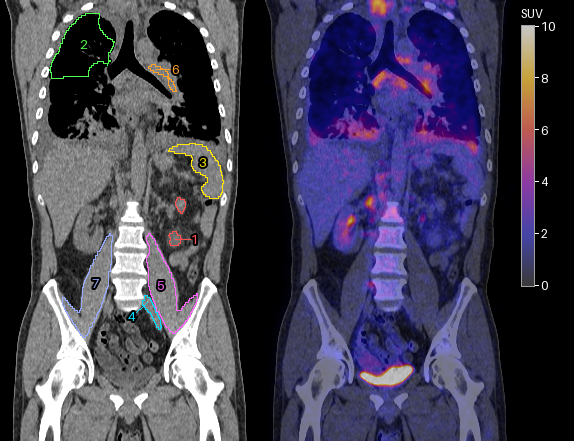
PET/CT with FDG, coronal view; left: CT; right: fused PET/CT.
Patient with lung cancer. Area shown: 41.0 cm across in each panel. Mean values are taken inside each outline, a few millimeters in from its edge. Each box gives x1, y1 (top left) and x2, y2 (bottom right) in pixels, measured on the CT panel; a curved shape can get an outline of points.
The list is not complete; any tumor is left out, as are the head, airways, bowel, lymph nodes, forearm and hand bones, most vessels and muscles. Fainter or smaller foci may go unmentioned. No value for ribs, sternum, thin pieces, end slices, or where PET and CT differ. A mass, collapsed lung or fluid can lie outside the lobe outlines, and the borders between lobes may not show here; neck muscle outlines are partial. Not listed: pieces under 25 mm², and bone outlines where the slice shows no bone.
The plane lies in the middle of the trunk.
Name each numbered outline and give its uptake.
1: left kidney
2: upper lobe of the right lung, mean SUV 1.5, below the liver
3: spleen, mean SUV 2.1, similar to the liver
4: left iliac vein, mean SUV 1.0, below the liver
5: left iliopsoas muscle, mean SUV 0.7
6: pulmonary artery
7: right iliopsoas muscle, mean SUV 0.9
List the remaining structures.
Left adrenal: x1=159 y1=173 x2=169 y2=185
Right adrenal: x1=107 y1=175 x2=112 y2=187
Bladder: x1=103 y1=368 x2=154 y2=386; peak above the display maximum of SUV 10
Right kidney: x1=73 y1=205 x2=102 y2=252; mean SUV 2.7, above the liver
Liver: x1=40 y1=146 x2=111 y2=247; mean SUV 2.1
Stomach with its contents: x1=154 y1=154 x2=173 y2=170; mean SUV 2.1, similar to the liver
Left atrium: x1=122 y1=92 x2=141 y2=108; mean SUV 2.5, above the liver
Aorta: x1=130 y1=128 x2=146 y2=194 and x1=137 y1=39 x2=153 y2=55; mean SUV 2.1, similar to the liver
Right iliac vein: x1=103 y1=297 x2=110 y2=312
Left gluteus medius: x1=207 y1=295 x2=231 y2=371; mean SUV 0.7
Right gluteus medius: x1=22 y1=295 x2=49 y2=382; mean SUV 0.6
Left gluteus minimus: outline 202,315 206,317 207,348 218,368 218,372 215,374 210,371 205,358 200,352 197,341 197,327; mean SUV 0.7
Right gluteus minimus: outline 51,312 57,315 61,337 59,338 58,350 55,356 47,366 47,369 39,376 51,339 49,320; mean SUV 0.7
Left iliac bone and acetabulum: outline 205,278 212,281 216,292 201,313 198,327 196,328 196,348 200,356 196,359 185,357 177,361 172,367 169,367 168,382 166,382 164,378 164,360 175,336 185,326 194,311 201,294 202,281; mean SUV 1.0
Left pubis: x1=134 y1=392 x2=147 y2=406
Right iliac bone and acetabulum: outline 48,280 54,281 56,296 60,305 70,324 86,345 92,364 91,382 87,380 89,373 77,361 59,361 57,357 61,344 59,321 42,292; mean SUV 1.1
Right pubis: x1=110 y1=394 x2=122 y2=408
Sacrum: x1=126 y1=308 x2=133 y2=309
Left femur: x1=172 y1=357 x2=223 y2=440; mean SUV 0.6
Right femur: x1=35 y1=358 x2=84 y2=440; mean SUV 0.6
Vertebrae (parts of four levels): x1=122 y1=203 x2=140 y2=220 and x1=115 y1=225 x2=145 y2=247 and x1=111 y1=251 x2=145 y2=273 and x1=113 y1=278 x2=145 y2=299; mean SUV 2.4 away from the foci
Right ribs: x1=81 y1=4 x2=92 y2=8 and x1=64 y1=15 x2=72 y2=22 and x1=52 y1=32 x2=59 y2=40 and x1=46 y1=49 x2=52 y2=57 and x1=42 y1=68 x2=47 y2=76 and x1=39 y1=88 x2=45 y2=98 and x1=36 y1=109 x2=41 y2=119 and x1=32 y1=131 x2=37 y2=143 and x1=34 y1=160 x2=36 y2=172 and x1=38 y1=193 x2=42 y2=204
Left ribs: x1=165 y1=2 x2=174 y2=8 and x1=184 y1=13 x2=192 y2=18 and x1=201 y1=28 x2=206 y2=37 and x1=207 y1=43 x2=213 y2=52 and x1=211 y1=60 x2=216 y2=68 and x1=214 y1=79 x2=218 y2=91 and x1=219 y1=105 x2=223 y2=115 and x1=224 y1=129 x2=230 y2=142 and x1=227 y1=160 x2=231 y2=170 and x1=221 y1=193 x2=225 y2=204
On PET there is increased uptake at x1=81 y1=214 x2=94 y2=239, in or next to the right kidney (SUV up to 9.0 here).
There is a focus of increased uptake in the lower neck, near the midline (SUV up to 8.3 here), at x1=108 y1=0 x2=133 y2=18. Focal uptake in the chest, left of the midline, next to the pulmonary artery, at x1=153 y1=75 x2=172 y2=95: SUV up to 7.3 here. An area of increased uptake lies in the chest, near the midline, covering x1=111 y1=69 x2=152 y2=89; SUV up to 7.2 here. There is a focus of increased uptake in the chest, left of the midline, next to the aorta (SUV up to 6.3 here), at x1=133 y1=54 x2=153 y2=65. There is a focus of increased uptake in the chest, right of the midline (SUV up to 6.1 here), at x1=83 y1=124 x2=117 y2=138. Focal uptake in the chest, left of the midline, at x1=156 y1=124 x2=179 y2=140: SUV up to 5.5 here.
There is increased uptake at x1=205 y1=137 x2=216 y2=153, x1=104 y1=195 x2=114 y2=211, x1=118 y1=175 x2=123 y2=179, x1=119 y1=193 x2=122 y2=198 and x1=161 y1=216 x2=163 y2=220 (brightest of these: SUV up to 8.0 here).